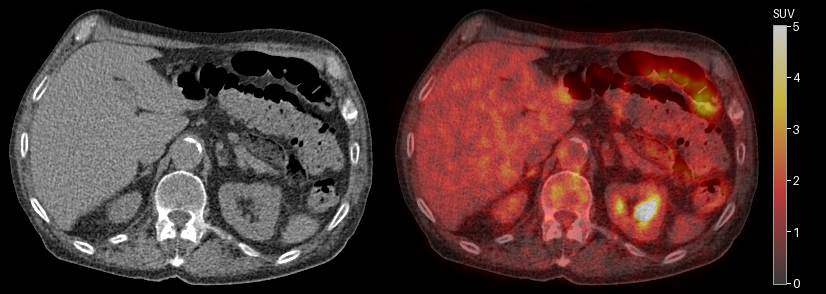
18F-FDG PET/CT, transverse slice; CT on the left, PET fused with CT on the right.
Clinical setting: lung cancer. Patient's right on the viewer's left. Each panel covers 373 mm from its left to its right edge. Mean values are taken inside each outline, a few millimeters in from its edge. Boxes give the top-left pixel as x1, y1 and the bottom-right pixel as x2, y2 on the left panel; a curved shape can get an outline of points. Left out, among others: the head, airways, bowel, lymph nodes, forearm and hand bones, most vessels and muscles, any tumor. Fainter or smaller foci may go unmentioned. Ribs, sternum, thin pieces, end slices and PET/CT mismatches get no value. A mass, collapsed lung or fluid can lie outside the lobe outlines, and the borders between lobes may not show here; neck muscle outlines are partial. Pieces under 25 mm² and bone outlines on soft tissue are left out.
Abdominal level.
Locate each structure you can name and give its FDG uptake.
Anatomy and uptake:
Left adrenal gland: x1=216 y1=152 x2=227 y2=165
Right adrenal gland: x1=139 y1=166 x2=152 y2=177
Left kidney: x1=219 y1=182 x2=281 y2=240; SUVmean 2.5
Right kidney: x1=106 y1=190 x2=141 y2=223; SUVmean 1.9
Liver: x1=29 y1=41 x2=188 y2=229; SUVmean 1.6
Pancreas: outline 233,136 238,138 239,143 251,155 267,162 275,172 256,172 247,161 237,157 234,151 236,144 231,141; SUVmean 1.5
Spleen: x1=282 y1=215 x2=318 y2=243; SUVmean 1.2
Stomach: x1=174 y1=70 x2=205 y2=108; SUVmean 1.1
Aorta: x1=171 y1=139 x2=202 y2=168; SUVmean 1.6
Inferior vena cava: x1=139 y1=141 x2=164 y2=163; SUVmean 1.2
Portal and splenic vein: x1=236 y1=158 x2=245 y2=169
Left deep back muscles: x1=186 y1=239 x2=250 y2=272; SUVmean 0.7
Right deep back muscles: x1=106 y1=236 x2=170 y2=266; SUVmean 0.7
Vertebrae (parts of two levels): x1=156 y1=170 x2=230 y2=242 and x1=165 y1=229 x2=175 y2=237 and x1=182 y1=229 x2=193 y2=238 and x1=173 y1=258 x2=181 y2=265; SUVmean 2.1
Right ribs: x1=34 y1=76 x2=48 y2=98 and x1=22 y1=132 x2=27 y2=155 and x1=31 y1=198 x2=48 y2=220 and x1=109 y1=235 x2=126 y2=242 and x1=74 y1=241 x2=93 y2=253
Left ribs: x1=343 y1=104 x2=356 y2=120 and x1=351 y1=142 x2=358 y2=161 and x1=330 y1=203 x2=349 y2=228 and x1=239 y1=244 x2=259 y2=255 and x1=277 y1=250 x2=299 y2=262
On PET there is increased uptake at x1=249 y1=199 x2=270 y2=221, in or next to the left kidney (peak above SUV 5, the top of the scale).